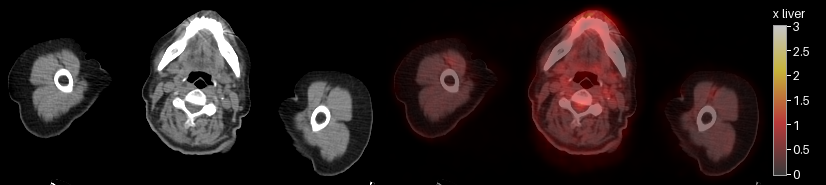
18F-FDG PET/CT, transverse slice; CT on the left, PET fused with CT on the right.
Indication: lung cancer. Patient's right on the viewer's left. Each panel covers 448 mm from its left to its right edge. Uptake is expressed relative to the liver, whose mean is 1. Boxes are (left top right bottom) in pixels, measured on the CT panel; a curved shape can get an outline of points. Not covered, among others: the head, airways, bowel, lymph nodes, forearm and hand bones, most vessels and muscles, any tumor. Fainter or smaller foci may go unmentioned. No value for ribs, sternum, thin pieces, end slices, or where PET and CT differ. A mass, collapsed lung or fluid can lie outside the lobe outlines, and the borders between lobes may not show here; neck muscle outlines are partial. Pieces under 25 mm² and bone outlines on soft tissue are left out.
Level of the middle cervical spine.
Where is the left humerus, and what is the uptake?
At (311 104 330 130); mean uptake 0.2 times the liver's.
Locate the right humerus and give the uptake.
At (54 68 71 91); mean uptake 0.3 times the liver's.
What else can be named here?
Cervical vertebrae (parts of two levels): (186 89 205 103) and outline 176,98 182,100 184,107 191,114 199,112 208,104 213,105 214,111 209,115 205,112 196,115 193,118 193,125 187,126 185,124 188,118 187,113 173,104